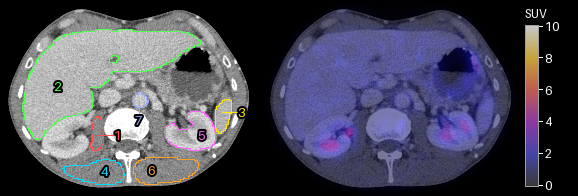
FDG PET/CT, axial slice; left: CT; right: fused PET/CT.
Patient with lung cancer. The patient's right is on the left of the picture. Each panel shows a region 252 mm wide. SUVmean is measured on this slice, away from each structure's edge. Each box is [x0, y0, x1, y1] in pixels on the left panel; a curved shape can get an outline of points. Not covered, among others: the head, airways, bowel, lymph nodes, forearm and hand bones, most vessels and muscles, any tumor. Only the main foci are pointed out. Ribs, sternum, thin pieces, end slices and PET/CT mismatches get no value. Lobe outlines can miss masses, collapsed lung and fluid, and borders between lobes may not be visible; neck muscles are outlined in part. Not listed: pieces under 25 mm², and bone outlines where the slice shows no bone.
Abdomen.
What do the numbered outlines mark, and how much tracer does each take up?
1: right psoas, SUVmean 0.9
2: liver, SUVmean 1.3
3: spleen, SUVmean 1.6
4: right deep back muscles, SUVmean 0.5
5: left kidney, SUVmean 2.1
6: left deep back muscles, SUVmean 0.6
7: aorta
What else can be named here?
Right kidney: [42, 114, 88, 158]; SUVmean 1.8
Pancreas: outline 152,71 160,72 172,90 188,104 173,105 165,102 156,86 139,76; SUVmean 1.2
Stomach: [165, 46, 221, 101]; SUVmean 1.3
Inferior vena cava: [99, 88, 120, 105]; SUVmean 1.0
Portal and splenic vein: [116, 77, 134, 87]
Left psoas: [150, 114, 166, 147]; SUVmean 0.6
Vertebra: [104, 109, 148, 141] and [116, 151, 138, 181]
Right ribs: [25, 57, 32, 67] and [18, 85, 23, 96] and [22, 126, 29, 138]
Left ribs: [222, 56, 229, 65] and [232, 79, 235, 88] and [232, 114, 237, 125]